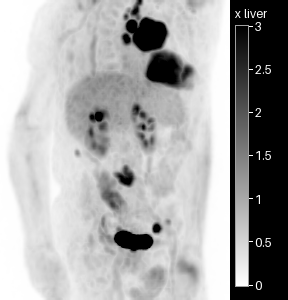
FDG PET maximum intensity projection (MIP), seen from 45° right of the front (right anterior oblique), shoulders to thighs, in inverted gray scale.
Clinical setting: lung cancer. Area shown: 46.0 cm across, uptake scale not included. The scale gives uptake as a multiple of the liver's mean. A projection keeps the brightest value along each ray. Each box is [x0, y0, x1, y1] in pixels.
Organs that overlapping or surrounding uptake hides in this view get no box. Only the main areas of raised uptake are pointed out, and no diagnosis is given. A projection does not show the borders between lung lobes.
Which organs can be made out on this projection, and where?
From top to bottom:
- Heart: [116, 43, 195, 93]; peak above 3 times the liver's mean, the top of the scale
- Liver: [62, 68, 169, 143]; projected value about 1.1 x the liver's mean
- Left kidney: [121, 94, 157, 155]; peak above 3 times the liver's mean, the top of the scale
- Right kidney: [74, 99, 114, 160]; peak above 3 times the liver's mean, the top of the scale
- Urinary bladder: [112, 229, 156, 253]; peak above 3 times the liver's mean, the top of the scale
An area of increased uptake lies in the left lung field, in or next to the left lower lobe, covering [131, 17, 169, 52]; peak above 3 times the liver's mean, the top of the scale. Focal uptake in the chest, near the midline, at [120, 32, 131, 45]: peak above 3 times the liver's mean, the top of the scale. There is a focus of increased uptake over the spine (peak above 3 times the liver's mean, the top of the scale), at [115, 167, 134, 185]. A focus of increased uptake lies over the left lower lobe, at [145, 79, 151, 85]; peak uptake 1.5 times the liver's mean. At the edge of a vertebra, degenerative change or muscle can take up FDG; infection, inflammation or a tumor can look the same.
Further increased uptake at [109, 199, 115, 208] (peak uptake 2.3 times the liver's mean) lies outside the named organs, though on this projection it may overlap them. There is also increased uptake at [151, 222, 161, 233] on this projection (peak above 3 times the liver's mean, the top of the scale).